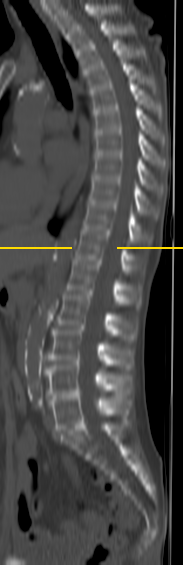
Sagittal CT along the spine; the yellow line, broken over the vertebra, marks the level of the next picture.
Level: T12.
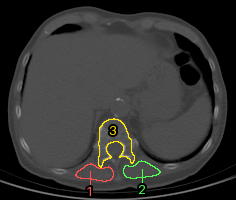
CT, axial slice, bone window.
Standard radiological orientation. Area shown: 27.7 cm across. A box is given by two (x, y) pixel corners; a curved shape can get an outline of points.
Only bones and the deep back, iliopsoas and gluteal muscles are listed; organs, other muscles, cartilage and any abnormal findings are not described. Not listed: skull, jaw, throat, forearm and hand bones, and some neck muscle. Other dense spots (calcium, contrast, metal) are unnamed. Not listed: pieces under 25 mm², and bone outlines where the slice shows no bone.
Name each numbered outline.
1: right deep back muscles
2: left deep back muscles
3: T12 vertebra
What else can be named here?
Left 7th rib: (209, 59)-(214, 70)
Left 8th rib: (214, 84)-(217, 92)
Left 9th rib: (214, 106)-(218, 117)
Left 10th rib: (202, 139)-(211, 152)
Left 11th rib: (164, 164)-(178, 168)
Left 12th rib: (133, 139)-(137, 147)
Right 7th rib: (22, 54)-(28, 66)
Right 8th rib: (17, 81)-(21, 91)
Right 9th rib: (16, 106)-(20, 117)
Right 10th rib: (20, 137)-(29, 152)
Right 11th rib: (52, 168)-(66, 173)